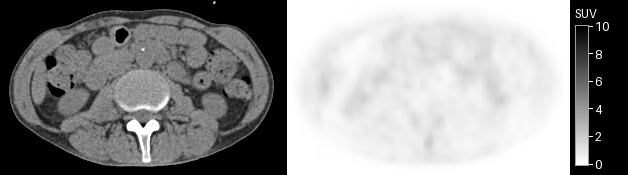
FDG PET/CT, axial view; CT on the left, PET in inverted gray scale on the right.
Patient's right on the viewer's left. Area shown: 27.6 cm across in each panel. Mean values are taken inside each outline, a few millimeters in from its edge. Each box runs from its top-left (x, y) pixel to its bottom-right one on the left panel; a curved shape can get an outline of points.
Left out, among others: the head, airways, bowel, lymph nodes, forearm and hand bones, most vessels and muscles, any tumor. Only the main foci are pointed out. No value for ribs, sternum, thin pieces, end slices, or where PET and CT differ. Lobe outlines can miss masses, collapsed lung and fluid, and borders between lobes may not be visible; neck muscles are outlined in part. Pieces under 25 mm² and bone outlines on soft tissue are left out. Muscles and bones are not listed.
Abdominal level.
Structures:
Left kidney: (202, 93) to (226, 117); SUVmean about 1.4, similar to the liver
Right kidney: (59, 90) to (87, 114); SUVmean about 1.5, similar to the liver
Liver: (31, 64) to (46, 103); SUVmean about 1.6
Aorta: (136, 48) to (153, 66); SUVmean about 1.2, below the liver
Inferior vena cava: (111, 59) to (129, 74)